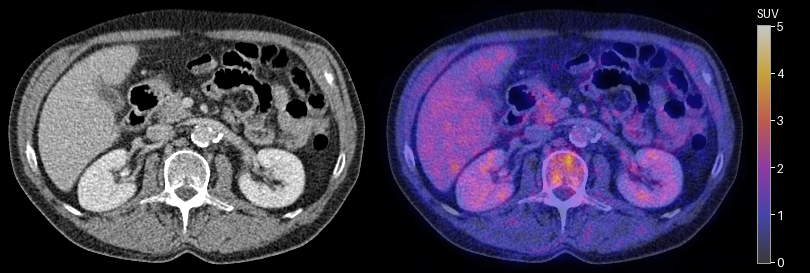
PET/CT with FDG, transverse slice; CT on the left, PET fused with CT on the right.
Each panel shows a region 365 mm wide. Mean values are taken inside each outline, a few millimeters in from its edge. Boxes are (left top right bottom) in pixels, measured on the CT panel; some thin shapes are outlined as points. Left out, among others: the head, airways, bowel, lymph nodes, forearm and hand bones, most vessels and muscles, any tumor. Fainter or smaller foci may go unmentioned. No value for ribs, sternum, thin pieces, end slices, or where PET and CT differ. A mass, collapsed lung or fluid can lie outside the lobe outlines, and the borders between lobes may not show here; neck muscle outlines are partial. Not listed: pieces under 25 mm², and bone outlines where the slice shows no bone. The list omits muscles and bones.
Abdomen.
The gallbladder is at (95 81 123 109), SUVmean 1.3. Left kidney, (239 148 305 207), SUVmean 1.8. The right kidney is at (78 148 135 210), SUVmean 1.9. The liver is at (38 45 137 190), SUVmean 1.8. The pancreas is at (156 90 189 123), SUVmean 1.9. Stomach: (143 76 168 93). The aorta is at (192 124 214 146), SUVmean 1.4. The inferior vena cava is at (147 124 171 140), SUVmean 1.1.